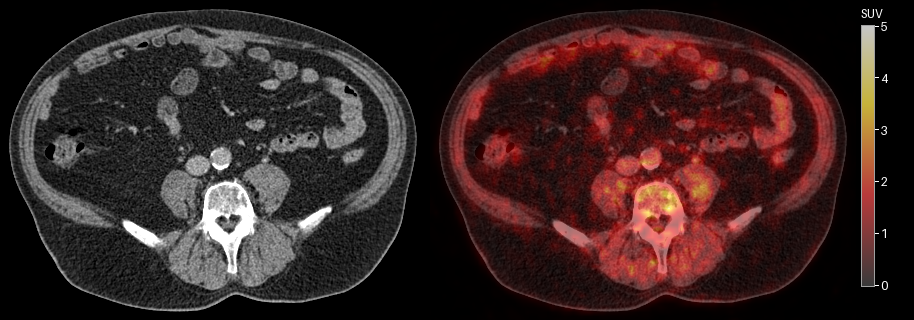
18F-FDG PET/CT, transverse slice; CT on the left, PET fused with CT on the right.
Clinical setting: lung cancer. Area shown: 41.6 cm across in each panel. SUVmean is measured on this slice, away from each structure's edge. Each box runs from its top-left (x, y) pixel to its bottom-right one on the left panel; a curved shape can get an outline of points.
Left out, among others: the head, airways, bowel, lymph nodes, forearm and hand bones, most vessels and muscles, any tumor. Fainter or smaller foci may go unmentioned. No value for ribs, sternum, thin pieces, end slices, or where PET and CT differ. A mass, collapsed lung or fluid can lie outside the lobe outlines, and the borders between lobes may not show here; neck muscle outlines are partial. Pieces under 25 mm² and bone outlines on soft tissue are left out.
Level of the iliac crests.
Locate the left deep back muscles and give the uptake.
At (240, 228) to (293, 283); SUVmean about 1.5.
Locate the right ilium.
Outline (123, 219) (150, 231) (158, 239) (162, 239) (164, 244) (149, 246) (143, 243) (125, 229) (121, 223).
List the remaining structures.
Left psoas: (248, 165) to (287, 210); SUVmean about 2.0
Vertebra: (197, 182) to (254, 272); SUVmean about 2.3
Left ilium: (299, 207) to (331, 232)
Right psoas: (163, 171) to (196, 215); SUVmean about 1.7
Right deep back muscles: (171, 236) to (225, 286); SUVmean about 1.4
Aorta: (211, 148) to (231, 169); SUVmean about 2.0
Inferior vena cava: (186, 156) to (208, 175); SUVmean about 1.8